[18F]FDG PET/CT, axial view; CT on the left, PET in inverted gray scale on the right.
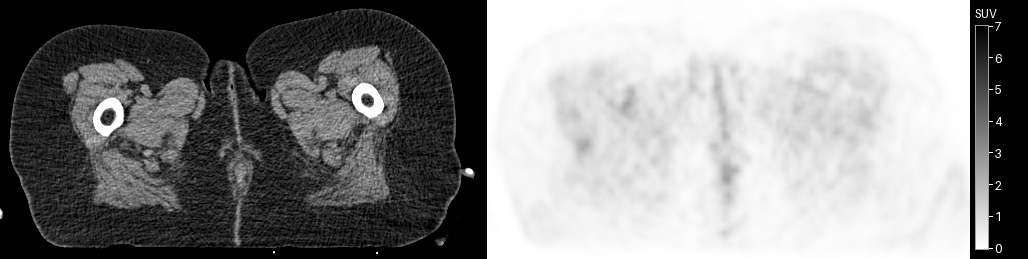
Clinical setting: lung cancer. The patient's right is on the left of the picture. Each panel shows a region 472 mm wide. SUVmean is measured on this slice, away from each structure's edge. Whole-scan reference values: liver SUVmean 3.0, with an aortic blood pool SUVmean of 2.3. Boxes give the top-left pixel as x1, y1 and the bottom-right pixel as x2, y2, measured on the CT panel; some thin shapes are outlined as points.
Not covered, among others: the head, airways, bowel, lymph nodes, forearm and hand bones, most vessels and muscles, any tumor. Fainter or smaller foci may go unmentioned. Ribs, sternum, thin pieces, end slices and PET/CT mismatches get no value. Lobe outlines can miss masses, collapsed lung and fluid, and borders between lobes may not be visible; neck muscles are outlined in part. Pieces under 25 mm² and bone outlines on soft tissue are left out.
Upper thighs.
On this slice:
Left gluteus maximus: x1=321 y1=133 x2=378 y2=203; mean SUV 0.8
Right gluteus maximus: x1=94 y1=153 x2=173 y2=205; mean SUV 0.8
Left femur: x1=352 y1=83 x2=383 y2=118; mean SUV 0.9
Right femur: x1=93 y1=98 x2=122 y2=136; mean SUV 0.9